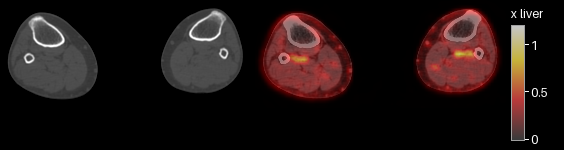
PET/CT with FDG, transverse slice (bone window); CT on the left, PET fused with CT on the right.
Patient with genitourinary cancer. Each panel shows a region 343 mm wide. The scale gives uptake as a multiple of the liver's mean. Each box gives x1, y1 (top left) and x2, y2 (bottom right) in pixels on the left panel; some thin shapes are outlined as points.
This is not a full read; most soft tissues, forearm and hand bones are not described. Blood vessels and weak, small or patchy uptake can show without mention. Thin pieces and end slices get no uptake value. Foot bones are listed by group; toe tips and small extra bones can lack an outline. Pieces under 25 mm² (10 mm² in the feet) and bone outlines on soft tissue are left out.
Lower legs.
The left fibula is at x1=219 y1=47 x2=227 y2=59. Right fibula: x1=23 y1=52 x2=34 y2=63. The left tibia is at x1=189 y1=10 x2=225 y2=41, mean uptake 0.1 times the liver's. Right tibia, x1=28 y1=15 x2=64 y2=48, mean uptake 0.1 times the liver's.